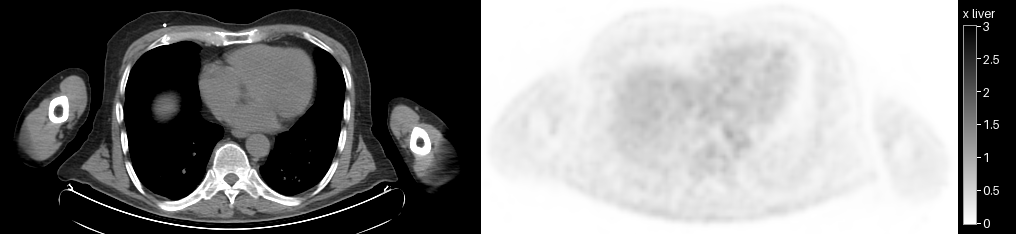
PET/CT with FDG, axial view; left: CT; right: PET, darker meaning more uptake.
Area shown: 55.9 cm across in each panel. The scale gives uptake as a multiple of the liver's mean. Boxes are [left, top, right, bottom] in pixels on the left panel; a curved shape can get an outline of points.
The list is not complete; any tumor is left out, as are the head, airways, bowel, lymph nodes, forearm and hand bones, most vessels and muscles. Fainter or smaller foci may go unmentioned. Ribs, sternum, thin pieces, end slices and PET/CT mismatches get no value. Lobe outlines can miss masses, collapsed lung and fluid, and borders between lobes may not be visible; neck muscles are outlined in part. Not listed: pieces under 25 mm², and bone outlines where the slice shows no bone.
Level of the lung bases and upper abdomen.
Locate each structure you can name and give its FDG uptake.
Outlined structures:
Liver: [156, 96, 175, 117]
Left lower lobe: [261, 124, 339, 195]; mean uptake 0.3 times the liver's
Right lower lobe: [126, 106, 222, 199]; mean uptake 0.4 times the liver's
Right middle lobe: [125, 41, 198, 119]; mean uptake 0.4 times the liver's
Left upper lobe: [294, 50, 344, 131]; mean uptake 0.1 times the liver's
Myocardium: outline 288,49 298,49 308,55 314,68 314,88 306,109 289,123 278,126 275,121 290,113 303,98 308,77 304,61 299,56 290,55 278,64 265,83 251,89 249,86 274,57; mean uptake 0.5 times the liver's
Left atrium: [232, 102, 274, 129]; mean uptake 0.6 times the liver's
Right atrium: [198, 69, 239, 119]; mean uptake 0.7 times the liver's
Left ventricle: [249, 56, 307, 120]; mean uptake 0.6 times the liver's
Right ventricle: [216, 44, 284, 89]; mean uptake 0.6 times the liver's
Aorta: [245, 133, 269, 157]; mean uptake 0.7 times the liver's
Left deep back muscles: [236, 193, 273, 211]; mean uptake 0.3 times the liver's
Right deep back muscles: [196, 194, 227, 213]; mean uptake 0.3 times the liver's
Left humerus: [410, 127, 430, 155]; mean uptake 0.1 times the liver's
Right humerus: [49, 96, 68, 123]; mean uptake 0.2 times the liver's
Sternum: [219, 31, 254, 44]
Vertebrae (parts of two levels): [204, 145, 258, 199] and [225, 191, 237, 201]; mean uptake 0.6 times the liver's
Right ribs: [149, 36, 167, 48] and [120, 67, 128, 92] and [116, 103, 122, 122] and [121, 133, 127, 153] and [126, 164, 143, 193] and outline 210,171 213,178 198,200 179,209 168,210 161,207 166,202 180,201 189,196 204,182
Left ribs: [306, 34, 331, 51] and [343, 68, 350, 88] and [344, 101, 349, 120] and [338, 131, 345, 150] and [314, 163, 336, 193] and outline 252,170 271,191 301,201 298,204 287,205 266,198 251,180 249,176